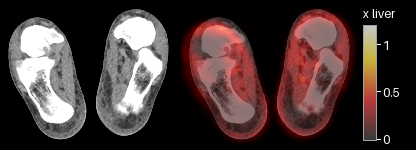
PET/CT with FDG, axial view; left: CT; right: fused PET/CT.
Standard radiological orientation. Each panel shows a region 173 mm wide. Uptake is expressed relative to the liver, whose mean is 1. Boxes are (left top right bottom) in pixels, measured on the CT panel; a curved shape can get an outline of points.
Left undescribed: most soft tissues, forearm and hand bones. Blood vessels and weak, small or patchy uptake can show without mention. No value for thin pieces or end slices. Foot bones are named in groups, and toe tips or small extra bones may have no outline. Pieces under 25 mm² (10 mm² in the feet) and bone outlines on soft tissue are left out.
The slice passes through the ankles or feet.
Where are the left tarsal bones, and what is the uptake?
At (114 17 161 113); mean uptake 0.1 times the liver's.
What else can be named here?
Right tarsal bones: (18 25 72 123); mean uptake 0.1 times the liver's